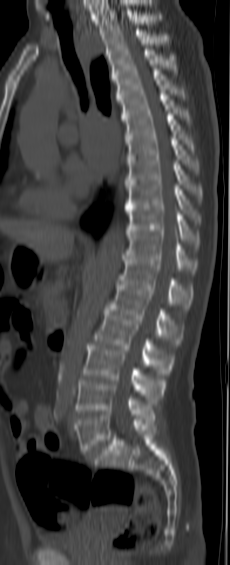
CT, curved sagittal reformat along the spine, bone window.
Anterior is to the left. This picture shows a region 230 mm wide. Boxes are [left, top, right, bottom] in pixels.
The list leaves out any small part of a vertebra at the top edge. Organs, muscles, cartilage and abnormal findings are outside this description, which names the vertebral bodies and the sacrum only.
Vertebral bodies, top to bottom:
- C7: [89, 0, 107, 16] (cut by the top edge)
- T1: [99, 14, 116, 30]
- T2: [103, 30, 123, 49]
- T3: [110, 53, 133, 74]
- T4: [115, 70, 140, 94]
- T5: [119, 94, 147, 114]
- T6: [124, 115, 154, 134]
- T7: [127, 135, 158, 159]
- T8: [129, 160, 160, 179]
- T9: [128, 180, 162, 204]
- T10: [127, 205, 163, 234]
- T11: [127, 235, 162, 259]
- T12: [120, 260, 159, 289]
- L1: [109, 290, 150, 314]
- L2: [96, 315, 137, 344]
- L3: [83, 345, 126, 379]
- L4: [75, 380, 115, 414]
- L5: [75, 415, 110, 446]
- Sacrum and coccyx: [95, 430, 176, 554]